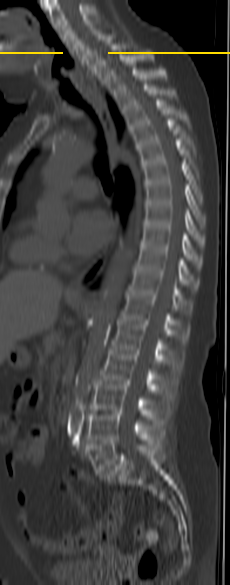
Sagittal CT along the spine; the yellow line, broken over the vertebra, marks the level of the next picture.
Level: C5.
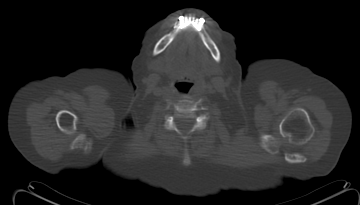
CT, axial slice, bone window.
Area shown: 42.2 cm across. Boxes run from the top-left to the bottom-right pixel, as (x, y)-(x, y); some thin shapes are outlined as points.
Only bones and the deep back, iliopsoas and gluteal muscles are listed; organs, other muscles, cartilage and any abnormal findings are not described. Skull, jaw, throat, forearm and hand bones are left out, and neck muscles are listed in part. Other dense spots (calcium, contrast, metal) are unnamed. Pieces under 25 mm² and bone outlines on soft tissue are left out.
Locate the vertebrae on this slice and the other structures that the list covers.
Anatomy:
C5 vertebra: (173, 99)-(205, 113) and (166, 102)-(171, 109)
Part of C6: outline (206, 114) (207, 114) (208, 118) (205, 123) (205, 126) (203, 128) (201, 128) (200, 129) (195, 129) (191, 132) (187, 132) (185, 134) (185, 136) (186, 137) (185, 139) (184, 139) (182, 137) (184, 135) (182, 133) (179, 133) (174, 129) (168, 129) (164, 126) (164, 124) (165, 123) (165, 116) (166, 115) (168, 116) (172, 116) (173, 117) (172, 121) (175, 125) (175, 127) (180, 132) (182, 133) (188, 132) (195, 124) (196, 122) (196, 118) (201, 115) (205, 115) and (175, 113)-(194, 117)
Part of C7: (184, 155)-(189, 164)
Left clavicle: (262, 135)-(279, 152)
Left humerus: (279, 108)-(313, 143)
Right humerus: (55, 109)-(76, 133)
Left scapula: (285, 152)-(304, 161)
Right scapula: (72, 135)-(83, 147)
Left deep back muscles (part): (190, 132)-(211, 153)
Right deep back muscles (part): (156, 130)-(177, 151)